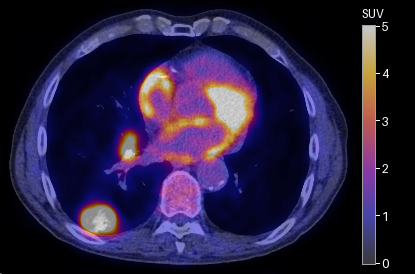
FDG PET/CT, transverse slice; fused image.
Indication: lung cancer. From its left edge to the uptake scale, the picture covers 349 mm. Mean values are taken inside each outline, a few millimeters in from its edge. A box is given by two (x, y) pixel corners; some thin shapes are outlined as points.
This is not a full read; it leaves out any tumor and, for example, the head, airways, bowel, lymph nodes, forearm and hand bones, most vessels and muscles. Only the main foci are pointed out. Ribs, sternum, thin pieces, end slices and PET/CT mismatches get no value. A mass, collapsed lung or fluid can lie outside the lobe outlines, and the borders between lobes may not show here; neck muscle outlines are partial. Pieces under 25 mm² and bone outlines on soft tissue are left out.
Chest.
| Structure | Location | Uptake |
|---|---|---|
| left lower lobe | (205, 111)-(308, 234) | SUVmean 0.4 |
| right lower lobe | (46, 123)-(171, 233) and (134, 131)-(147, 151) | SUVmean 0.6 |
| right middle lobe | (48, 35)-(190, 133) | SUVmean 0.4 |
| left upper lobe | outline (225, 35) (248, 41) (278, 61) (292, 75) (304, 98) (305, 111) (280, 117) (244, 145) (259, 108) (259, 88) (256, 78) (242, 62) (203, 40) | SUVmean 0.3 |
| myocardium | (208, 78)-(258, 134) | SUVmean 4.8 |
| left atrium | (159, 114)-(227, 157) | SUVmean 2.1 |
| right atrium | (136, 68)-(173, 124) | SUVmean 3.4 |
| left ventricle | (200, 92)-(236, 124) | - |
| right ventricle | (182, 51)-(241, 87) | SUVmean 1.7 |
| aorta | (197, 157)-(228, 190) and (174, 86)-(198, 116) | SUVmean 1.6 |
| left deep back muscles | (186, 237)-(233, 254) | SUVmean 0.7 |
| right deep back muscles | (129, 234)-(173, 253) | SUVmean 0.7 |
| sternum | (163, 23)-(199, 35) | - |
| vertebrae (parts of two levels) | (162, 172)-(199, 217) and (152, 222)-(205, 237) and (176, 242)-(182, 250) | SUVmean 2.0 |
| right ribs | (77, 38)-(96, 56) and (43, 75)-(58, 107) and (39, 128)-(45, 156) and (42, 174)-(54, 208) and (68, 225)-(105, 244) | - |
| left ribs | (258, 39)-(287, 65) and (303, 92)-(315, 116) and (309, 135)-(318, 160) and (302, 175)-(312, 207) and (256, 220)-(293, 244) | - |
A focus of increased uptake lies in the right lung field, in or next to the right lower lobe, at (79, 204)-(117, 234); peak above SUV 5, the top of the scale. Focal uptake in the right lung field, in or next to the right lower lobe, at (119, 131)-(138, 160): peak above SUV 5, the top of the scale.